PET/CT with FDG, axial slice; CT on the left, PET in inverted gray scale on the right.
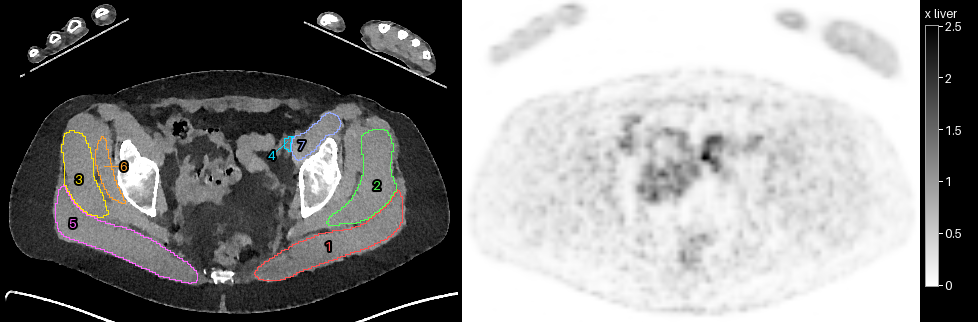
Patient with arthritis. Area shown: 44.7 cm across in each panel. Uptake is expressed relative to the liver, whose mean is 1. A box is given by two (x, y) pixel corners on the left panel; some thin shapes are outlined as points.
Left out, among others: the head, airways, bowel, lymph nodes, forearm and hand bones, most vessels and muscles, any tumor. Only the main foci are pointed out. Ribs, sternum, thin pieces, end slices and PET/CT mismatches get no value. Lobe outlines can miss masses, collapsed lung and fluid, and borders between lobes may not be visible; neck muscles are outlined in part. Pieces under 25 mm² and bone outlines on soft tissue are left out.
The slice passes through the pelvis.
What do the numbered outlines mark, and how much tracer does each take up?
1: left gluteus maximus, mean uptake 0.2 times the liver's
2: left gluteus medius, mean uptake 0.3 times the liver's
3: right gluteus medius, mean uptake 0.3 times the liver's
4: left external iliac vein
5: right gluteus maximus, mean uptake 0.2 times the liver's
6: right gluteus minimus, mean uptake 0.3 times the liver's
7: left iliopsoas, mean uptake 0.4 times the liver's
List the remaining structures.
Left external iliac artery: (294, 130)-(302, 135)
Right external iliac artery: (154, 132)-(162, 140)
Right external iliac or femoral vein: (161, 140)-(173, 152)
Left gluteus minimus: (329, 130)-(357, 208); mean uptake 0.3 times the liver's
Right iliopsoas: (114, 113)-(163, 159); mean uptake 0.3 times the liver's
Left ilium and acetabulum: (298, 138)-(340, 217); mean uptake 0.4 times the liver's
Right ilium and acetabulum: (117, 140)-(159, 217); mean uptake 0.5 times the liver's
Coccyx or lowest sacrum: (211, 270)-(233, 283)
Further areas of uptake in the abdomen or pelvis: (240, 153)-(246, 159); peak above 2.5 times the liver's mean, the top of the scale.